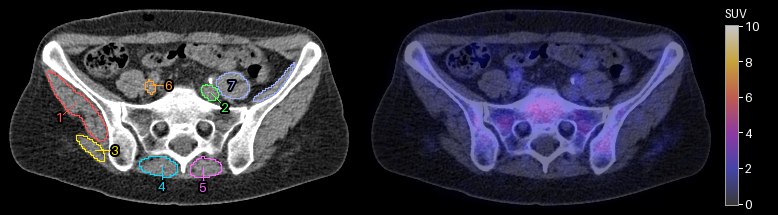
[18F]FDG PET/CT, axial slice; left: CT; right: fused PET/CT.
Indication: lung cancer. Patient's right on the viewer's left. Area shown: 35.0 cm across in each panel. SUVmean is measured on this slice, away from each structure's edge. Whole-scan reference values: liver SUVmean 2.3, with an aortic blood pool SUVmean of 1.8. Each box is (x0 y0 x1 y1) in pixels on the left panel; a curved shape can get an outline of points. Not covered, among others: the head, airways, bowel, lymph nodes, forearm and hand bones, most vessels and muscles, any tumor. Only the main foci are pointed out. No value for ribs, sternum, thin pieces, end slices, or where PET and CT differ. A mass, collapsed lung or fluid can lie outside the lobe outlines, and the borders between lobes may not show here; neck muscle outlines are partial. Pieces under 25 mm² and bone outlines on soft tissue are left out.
The slice passes through the pelvis.
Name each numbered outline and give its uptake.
1: right gluteus medius, SUVmean 0.8
2: left iliac vein
3: right gluteus maximus, SUVmean 0.5
4: right deep back muscles, SUVmean 0.7
5: left deep back muscles, SUVmean 0.9
6: right iliac vein
7: left psoas and iliacus, SUVmean 1.1
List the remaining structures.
Left iliac artery: (208 76 217 83)
Right iliac artery: (148 72 158 80)
Left gluteus maximus: (261 152 272 160)
Left gluteus medius: outline 313,70 318,73 317,86 301,117 277,143 259,149 258,136 267,116; SUVmean 0.7
Right psoas: (118 70 146 94); SUVmean 0.8
Right iliacus: outline 77,70 86,75 91,81 115,93 118,98 108,98 91,89 77,75
Left ilium: outline 308,41 318,45 320,57 312,69 263,116 253,136 252,161 243,171 234,174 228,166 228,142 241,129 245,108 266,101 284,86; SUVmean 1.9
Right ilium: outline 50,41 60,44 72,71 93,92 108,101 120,102 121,124 135,141 133,161 126,171 116,168 108,157 110,133 101,108 42,58 45,45; SUVmean 1.8
Sacrum: (122 87 244 172); SUVmean 2.4